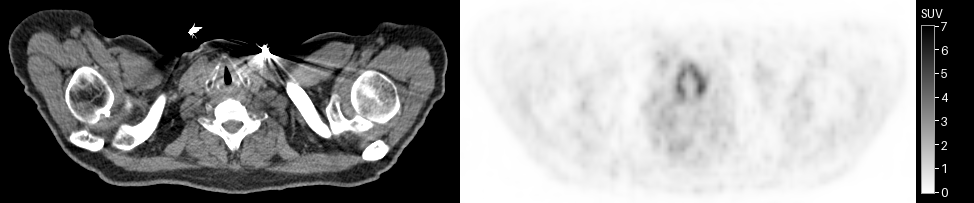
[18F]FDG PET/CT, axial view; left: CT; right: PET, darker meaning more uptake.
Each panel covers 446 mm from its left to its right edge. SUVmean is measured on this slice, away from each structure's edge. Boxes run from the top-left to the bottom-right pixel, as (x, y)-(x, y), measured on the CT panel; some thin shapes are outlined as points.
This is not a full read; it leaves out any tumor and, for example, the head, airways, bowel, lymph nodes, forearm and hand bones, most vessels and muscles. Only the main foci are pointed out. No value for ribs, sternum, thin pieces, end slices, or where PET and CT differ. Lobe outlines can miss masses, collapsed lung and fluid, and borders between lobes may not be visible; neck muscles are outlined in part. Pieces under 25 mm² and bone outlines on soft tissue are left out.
Level of the lower cervical spine.
| Structure | Location | Uptake |
|---|---|---|
| left deep back muscles (part) | (241, 135)-(271, 165) | SUVmean about 0.9 |
| right deep back muscles (part) | (192, 135)-(224, 163) | SUVmean about 1.4 |
| left clavicle | outline (287, 82) (302, 89) (328, 127) (330, 137) (322, 136) (310, 126) (287, 92) | SUVmean about 0.6 |
| right clavicle | outline (162, 94) (165, 100) (151, 133) (130, 148) (117, 146) (114, 143) (117, 128) (141, 123) | SUVmean about 0.7 |
| left humerus | (351, 71)-(399, 124) | SUVmean about 0.3 |
| right humerus | (66, 66)-(113, 125) | SUVmean about 0.5 |
| left scapula | (327, 97)-(375, 136) and (363, 140)-(388, 160) | SUVmean about 0.7 |
| right scapula | (70, 126)-(102, 151) | SUVmean about 0.7 |
| cervical vertebrae (parts of two levels) | (216, 100)-(240, 111) and outline (241, 106) (250, 118) (261, 112) (266, 113) (266, 117) (254, 131) (247, 132) (238, 148) (232, 151) (224, 138) (205, 128) (199, 118) (214, 121) (215, 110) (231, 115) | SUVmean about 1.4 |
A focus of increased uptake lies at the level of the lower neck, near the midline, next to the spine, at (215, 64)-(246, 100); peak SUV 4.9 in this picture.